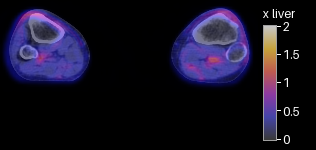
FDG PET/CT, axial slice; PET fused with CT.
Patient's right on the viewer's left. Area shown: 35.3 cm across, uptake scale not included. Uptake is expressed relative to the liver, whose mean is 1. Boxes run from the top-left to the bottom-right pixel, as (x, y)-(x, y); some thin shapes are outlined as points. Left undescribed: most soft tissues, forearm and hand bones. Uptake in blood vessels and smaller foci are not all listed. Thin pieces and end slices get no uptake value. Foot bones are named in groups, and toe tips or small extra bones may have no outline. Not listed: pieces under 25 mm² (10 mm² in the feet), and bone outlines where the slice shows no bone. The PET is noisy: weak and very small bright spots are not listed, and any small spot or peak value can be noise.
The slice passes through the lower legs.
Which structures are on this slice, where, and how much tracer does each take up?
Structures:
Left fibula: (226, 42)-(245, 61); about 0.2 x liver
Right fibula: (19, 45)-(37, 58); about 0.2 x liver
Left tibia: (192, 13)-(237, 44); about 0.1 x liver
Right tibia: (28, 13)-(63, 43); about 0.2 x liver